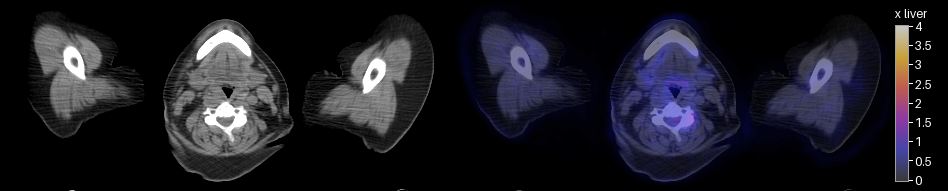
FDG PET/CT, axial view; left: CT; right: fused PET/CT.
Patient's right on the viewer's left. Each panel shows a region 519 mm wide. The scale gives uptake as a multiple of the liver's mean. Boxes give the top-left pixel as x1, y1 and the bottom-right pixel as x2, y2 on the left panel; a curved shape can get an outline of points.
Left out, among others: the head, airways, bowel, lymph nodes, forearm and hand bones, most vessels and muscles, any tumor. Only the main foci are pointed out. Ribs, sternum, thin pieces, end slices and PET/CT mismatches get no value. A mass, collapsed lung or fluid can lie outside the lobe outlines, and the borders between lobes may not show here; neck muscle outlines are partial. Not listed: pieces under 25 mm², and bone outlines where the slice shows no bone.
Level of the middle cervical spine.
[{"structure": "left humerus", "location": "x1=364 y1=59 x2=385 y2=92", "uptake": "mean uptake 0.5 times the liver's"}, {"structure": "right humerus", "location": "x1=64 y1=46 x2=84 y2=78", "uptake": "mean uptake 0.4 times the liver's"}, {"structure": "cervical vertebra", "location": "x1=204 y1=103 x2=245 y2=140"}]